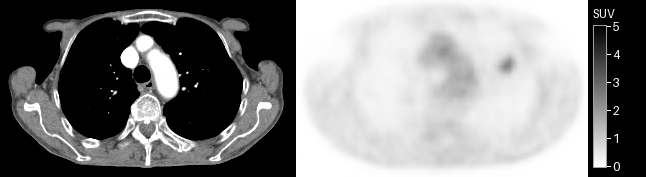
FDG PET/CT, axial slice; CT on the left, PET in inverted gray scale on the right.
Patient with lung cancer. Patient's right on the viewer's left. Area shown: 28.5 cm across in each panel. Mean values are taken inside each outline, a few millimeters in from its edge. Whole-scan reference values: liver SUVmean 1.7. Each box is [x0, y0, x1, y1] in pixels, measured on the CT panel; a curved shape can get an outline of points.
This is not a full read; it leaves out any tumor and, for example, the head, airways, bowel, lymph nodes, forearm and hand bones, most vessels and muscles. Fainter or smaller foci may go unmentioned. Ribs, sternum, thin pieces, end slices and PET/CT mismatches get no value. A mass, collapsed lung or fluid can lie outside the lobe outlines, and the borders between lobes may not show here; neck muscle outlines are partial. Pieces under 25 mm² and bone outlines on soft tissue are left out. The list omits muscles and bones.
Chest.
Outlined structures:
Left lower lobe: [163, 103, 233, 139]; SUVmean 0.4, well below the liver
Left upper lobe: [142, 18, 242, 114]; SUVmean 0.4, well below the liver
Right upper lobe: [58, 18, 138, 139]; SUVmean 0.3, well below the liver
Aorta: [149, 51, 178, 97]; SUVmean 1.5, similar to the liver